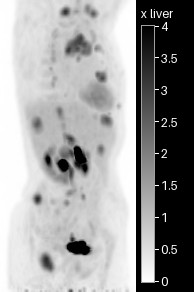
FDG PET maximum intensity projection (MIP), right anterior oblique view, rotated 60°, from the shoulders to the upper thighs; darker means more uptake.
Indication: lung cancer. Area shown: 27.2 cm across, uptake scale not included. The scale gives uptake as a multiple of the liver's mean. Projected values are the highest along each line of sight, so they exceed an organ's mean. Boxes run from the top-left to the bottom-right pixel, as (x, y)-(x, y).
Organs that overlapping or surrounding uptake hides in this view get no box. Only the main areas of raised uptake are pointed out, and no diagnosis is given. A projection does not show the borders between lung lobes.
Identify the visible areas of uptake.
From top to bottom:
- Heart: (62, 64)-(118, 115); peak uptake 2.0 times the liver's mean
- Liver: (22, 99)-(116, 165); projected value about 1.1 x the liver's mean
- Left kidney: (62, 135)-(93, 180); peak above 4 times the liver's mean, the top of the scale
- Right kidney: (36, 145)-(74, 187); peak above 4 times the liver's mean, the top of the scale
- Urinary bladder: (64, 239)-(95, 257); peak above 4 times the liver's mean, the top of the scale
There is a focus of increased uptake over the right hip bone (peak uptake 3.4 times the liver's mean), at (33, 194)-(41, 205). There is a focus of increased uptake over the right hip bone (peak uptake 3.3 times the liver's mean), at (40, 254)-(54, 270). A focus of increased uptake lies in the lower neck or upper chest, left of the midline, at (59, 6)-(71, 17); peak uptake 3.2 times the liver's mean. Increased uptake in the chest, left of the midline covers (63, 32)-(92, 62) (peak uptake 3.1 times the liver's mean). There is a focus of increased uptake in the chest, left of the midline (peak uptake 2.9 times the liver's mean), at (94, 70)-(107, 83). A focus of increased uptake lies over the liver, at (101, 116)-(111, 124); peak uptake 2.6 times the liver's mean.
Further areas of uptake project over the abdomen or pelvis at (69, 234)-(76, 241); peak uptake 3.5 times the liver's mean.